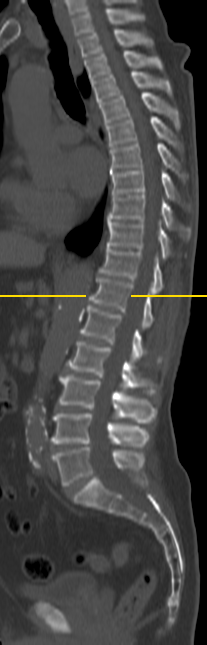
Sagittal CT along the spine; the yellow line, broken over the vertebra, marks the level of the next picture.
The line crosses the T12 vertebral body.
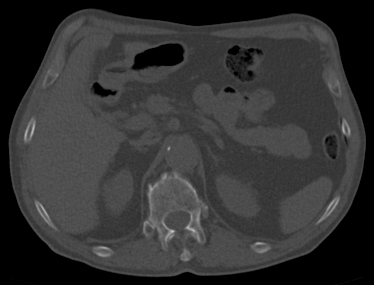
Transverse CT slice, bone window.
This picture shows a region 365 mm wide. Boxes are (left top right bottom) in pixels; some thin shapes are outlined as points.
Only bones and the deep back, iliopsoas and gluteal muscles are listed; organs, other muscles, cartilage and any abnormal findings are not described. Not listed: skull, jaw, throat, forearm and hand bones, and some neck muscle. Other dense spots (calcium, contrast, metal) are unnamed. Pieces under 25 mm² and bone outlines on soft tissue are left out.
Anatomy:
- Part of T11: (180 250 190 260)
- T12: (146 172 205 249)
- Left rib 8: (328 81 339 94)
- Left rib 9: (342 118 348 135)
- Left rib 10: (317 195 339 223)
- Left rib 11: (251 243 270 252)
- Right rib 8: (43 70 56 85)
- Right rib 9: (25 116 34 140)
- Right rib 10: (34 199 54 228)
- Right rib 11: (92 247 111 255)
- Right rib 12: (143 220 153 236)
- Left paraspinal muscles: (194 233 251 263)
- Right paraspinal muscles: (119 241 176 266)